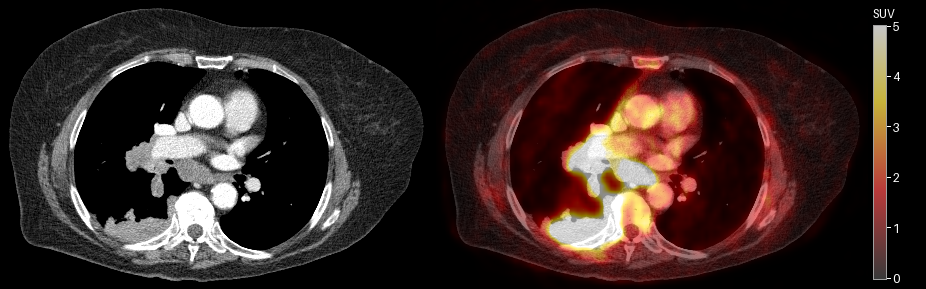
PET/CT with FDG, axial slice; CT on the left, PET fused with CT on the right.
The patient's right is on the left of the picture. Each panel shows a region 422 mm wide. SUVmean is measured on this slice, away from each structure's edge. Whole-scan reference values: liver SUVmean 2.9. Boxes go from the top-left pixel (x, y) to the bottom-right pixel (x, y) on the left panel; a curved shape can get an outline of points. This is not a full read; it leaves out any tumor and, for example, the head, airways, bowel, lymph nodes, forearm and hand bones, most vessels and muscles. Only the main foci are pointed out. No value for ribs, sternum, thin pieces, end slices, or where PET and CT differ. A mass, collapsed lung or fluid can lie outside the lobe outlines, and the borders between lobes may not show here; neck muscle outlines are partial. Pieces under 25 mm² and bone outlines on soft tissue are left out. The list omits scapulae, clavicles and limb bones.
Thoracic level.
Left lower lobe (221, 166) to (326, 248): SUVmean about 0.5, well below the liver. Right lower lobe, (91, 171) to (166, 224) and (165, 170) to (187, 192), SUVmean about 1.0, well below the liver. Right middle lobe at (158, 111) to (175, 122). The left upper lobe is at (245, 69) to (328, 181), SUVmean about 0.4, well below the liver. Right upper lobe, (75, 63) to (204, 211), SUVmean about 0.6, well below the liver. Aorta, (188, 94) to (223, 127) and (212, 183) to (237, 208), SUVmean about 2.7, similar to the liver. Pulmonary artery, (159, 136) to (204, 158) and (248, 180) to (260, 190), SUVmean about 2.8, similar to the liver. The main pulmonary artery is at (227, 92) to (255, 131), SUVmean about 2.6, similar to the liver. The left deep back muscles are at (198, 246) to (231, 264), SUVmean about 0.9. Right deep back muscles, (150, 245) to (187, 261), SUVmean about 1.5. The sternum is at (194, 56) to (226, 68). The vertebrae (parts of two levels) are at (165, 193) to (223, 252) and (188, 245) to (198, 259). Right ribs: (110, 57) to (147, 76) and (70, 111) to (84, 148) and (71, 188) to (94, 230) and outline (172, 220) (176, 221) (178, 230) (164, 244) (151, 249) (133, 247) (163, 233). Left ribs: (273, 66) to (297, 82) and (322, 119) to (332, 147) and (309, 185) to (329, 230) and outline (215, 223) (232, 242) (267, 255) (253, 258) (238, 255) (227, 249) (212, 233).
Increased uptake in the chest, right of the midline, next to the right lower lobe and the spine covers (113, 130) to (219, 249) (peak over SUV 5, where the scale ends).